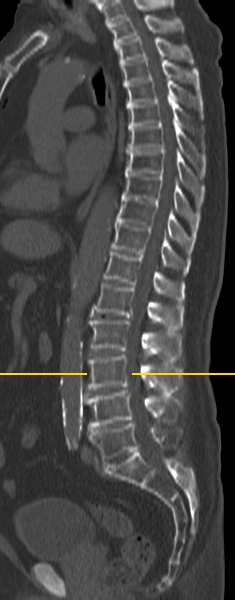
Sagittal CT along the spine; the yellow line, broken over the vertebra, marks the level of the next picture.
The slice is at L3.
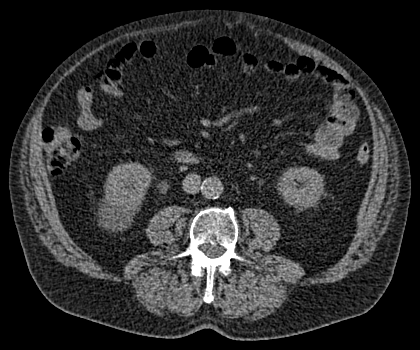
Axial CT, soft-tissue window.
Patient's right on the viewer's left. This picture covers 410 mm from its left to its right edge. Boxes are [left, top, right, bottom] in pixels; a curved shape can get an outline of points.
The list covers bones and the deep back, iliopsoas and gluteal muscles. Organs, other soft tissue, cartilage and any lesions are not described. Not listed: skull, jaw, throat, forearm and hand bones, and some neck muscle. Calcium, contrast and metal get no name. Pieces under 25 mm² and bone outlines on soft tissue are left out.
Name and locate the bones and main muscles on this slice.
The L3 vertebra is at outline 229,207 233,210 237,227 233,252 242,259 231,257 228,269 222,265 214,267 213,299 206,302 206,267 198,263 192,272 195,265 192,255 178,255 191,246 191,224 198,213. Left deep back muscles: [217, 267, 282, 317]. Right deep back muscles: [137, 266, 203, 312]. Left psoas: [246, 209, 277, 251]. Right psoas: [147, 206, 183, 245].